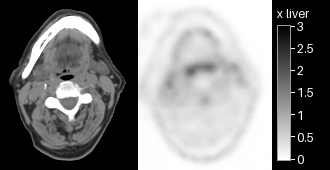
18F-FDG PET/CT, axial view; CT on the left, PET in inverted gray scale on the right.
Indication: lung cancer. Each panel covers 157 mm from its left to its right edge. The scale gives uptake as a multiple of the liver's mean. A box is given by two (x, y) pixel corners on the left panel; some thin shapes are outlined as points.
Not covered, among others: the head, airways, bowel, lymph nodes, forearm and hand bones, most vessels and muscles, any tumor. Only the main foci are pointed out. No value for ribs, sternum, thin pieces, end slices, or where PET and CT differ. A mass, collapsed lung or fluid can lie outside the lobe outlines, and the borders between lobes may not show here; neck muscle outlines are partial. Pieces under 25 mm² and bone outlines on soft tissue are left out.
Level of the middle cervical spine.
The cervical vertebrae (parts of two levels) are at (58, 81)-(72, 95) and (70, 86)-(90, 101) and (56, 90)-(64, 97) and (46, 97)-(57, 102) and outline (83, 100) (90, 100) (85, 103) (82, 102) (78, 106) (71, 120) (68, 115) (61, 110) (46, 105) (48, 103) (58, 103) (64, 109) (71, 110).
Focal uptake at the level of the middle of the neck, near the midline, in front of the spine, at (48, 64)-(75, 75): peak uptake 1.8 times the liver's mean.